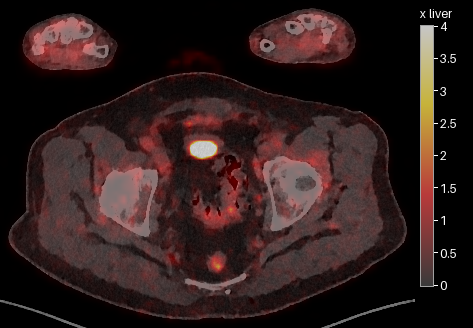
PET/CT with FDG, transverse slice; fused image.
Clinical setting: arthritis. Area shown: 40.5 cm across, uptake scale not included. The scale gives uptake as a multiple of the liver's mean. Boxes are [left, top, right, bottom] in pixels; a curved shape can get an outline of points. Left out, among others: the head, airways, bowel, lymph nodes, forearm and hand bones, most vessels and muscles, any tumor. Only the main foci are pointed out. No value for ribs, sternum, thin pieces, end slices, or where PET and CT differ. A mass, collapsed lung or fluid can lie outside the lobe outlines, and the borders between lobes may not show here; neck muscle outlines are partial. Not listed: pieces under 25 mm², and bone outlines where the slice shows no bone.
The slice passes through the pelvis.
| Structure | Location | Uptake |
|---|---|---|
| urinary bladder | [186, 132, 223, 157] | peak over 4 x liver, where the scale ends |
| left external iliac or femoral artery | [272, 131, 285, 144] | - |
| right external iliac or femoral artery | [139, 136, 153, 149] | - |
| left external iliac or femoral vein | [259, 139, 275, 158] | - |
| right external iliac or femoral vein | [152, 147, 167, 169] | - |
| left gluteus maximus | outline 371,208 378,218 378,232 364,249 324,269 289,281 278,289 268,292 249,292 246,289 246,282 269,262 336,235 361,219 | mean uptake 0.2 times the liver's |
| right gluteus maximus | outline 48,213 75,235 153,265 163,275 187,288 187,300 174,303 142,294 55,254 42,238 43,219 | mean uptake 0.2 times the liver's |
| left gluteus medius | [323, 159, 370, 230] | mean uptake 0.3 times the liver's |
| right gluteus medius | [45, 161, 85, 230] | mean uptake 0.2 times the liver's |
| left gluteus minimus | outline 340,154 347,156 348,163 338,195 315,223 302,229 303,222 333,180 | mean uptake 0.3 times the liver's |
| right gluteus minimus | outline 80,171 84,173 88,189 98,202 99,209 114,226 95,221 89,215 75,190 | mean uptake 0.3 times the liver's |
| left iliopsoas | [283, 125, 327, 157] | mean uptake 0.2 times the liver's |
| right iliopsoas | [92, 134, 144, 167] | mean uptake 0.3 times the liver's |
| left ilium and acetabulum | [263, 155, 322, 231] | mean uptake 0.3 times the liver's |
| right ilium and acetabulum | [100, 167, 157, 235] | mean uptake 0.4 times the liver's |
| sacrum | outline 241,275 245,275 245,278 233,281 228,286 229,292 226,292 225,286 220,289 207,289 186,283 186,279 191,279 207,284 220,284 | - |